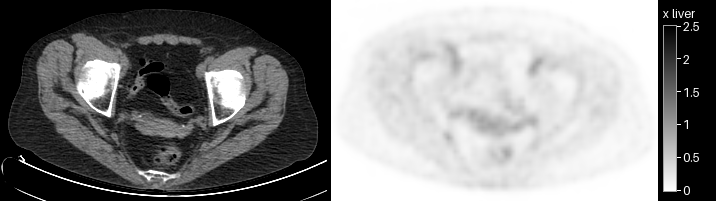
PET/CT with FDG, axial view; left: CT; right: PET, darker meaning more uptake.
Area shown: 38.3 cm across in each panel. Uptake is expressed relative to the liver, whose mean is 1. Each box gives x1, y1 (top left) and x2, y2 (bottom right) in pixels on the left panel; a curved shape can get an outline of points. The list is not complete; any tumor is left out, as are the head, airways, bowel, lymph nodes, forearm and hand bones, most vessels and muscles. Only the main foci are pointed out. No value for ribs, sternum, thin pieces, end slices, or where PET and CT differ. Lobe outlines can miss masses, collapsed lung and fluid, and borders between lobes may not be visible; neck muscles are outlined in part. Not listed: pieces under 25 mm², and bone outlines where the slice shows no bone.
The slice passes through the pelvis.
| Structure | Location | Uptake |
|---|---|---|
| left external iliac or femoral artery | x1=205 y1=57 x2=212 y2=63 | - |
| right external iliac or femoral artery | x1=116 y1=49 x2=121 y2=55 | - |
| left external iliac or femoral vein | x1=196 y1=62 x2=206 y2=78 | - |
| right external iliac or femoral vein | x1=120 y1=54 x2=127 y2=68 | - |
| left gluteus maximus | outline 276,116 279,117 277,127 258,143 199,177 190,179 185,176 197,158 | about 0.2 x liver |
| right gluteus maximus | outline 46,106 70,116 121,155 135,172 136,180 130,180 102,165 65,138 50,122 | about 0.3 x liver |
| left gluteus medius | x1=253 y1=68 x2=284 y2=121 | about 0.3 x liver |
| right gluteus medius | x1=37 y1=51 x2=65 y2=108 | about 0.3 x liver |
| left gluteus minimus | outline 258,64 263,67 263,94 247,115 238,118 252,92 254,68 | about 0.2 x liver |
| right gluteus minimus | x1=61 y1=54 x2=84 y2=104 | about 0.3 x liver |
| left iliopsoas muscle | x1=210 y1=49 x2=249 y2=70 | about 0.4 x liver |
| right iliopsoas muscle | x1=78 y1=37 x2=117 y2=62 | about 0.4 x liver |
| left iliac bone and acetabulum | x1=205 y1=71 x2=244 y2=125 | about 0.2 x liver |
| right iliac bone and acetabulum | x1=79 y1=60 x2=119 y2=116 | about 0.3 x liver |
| coccyx or lowest sacrum | x1=139 y1=171 x2=178 y2=180 | - |
| left femur | x1=220 y1=79 x2=240 y2=100 | - |
| right femur | x1=81 y1=69 x2=104 y2=91 | - |